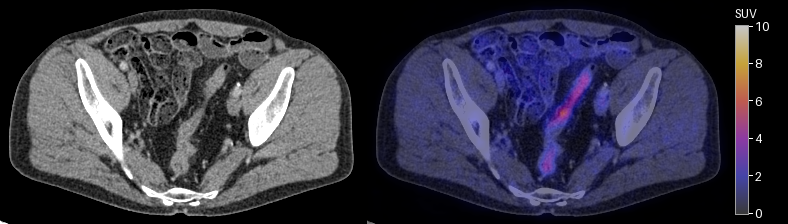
PET/CT with FDG, transverse slice; CT on the left, PET fused with CT on the right.
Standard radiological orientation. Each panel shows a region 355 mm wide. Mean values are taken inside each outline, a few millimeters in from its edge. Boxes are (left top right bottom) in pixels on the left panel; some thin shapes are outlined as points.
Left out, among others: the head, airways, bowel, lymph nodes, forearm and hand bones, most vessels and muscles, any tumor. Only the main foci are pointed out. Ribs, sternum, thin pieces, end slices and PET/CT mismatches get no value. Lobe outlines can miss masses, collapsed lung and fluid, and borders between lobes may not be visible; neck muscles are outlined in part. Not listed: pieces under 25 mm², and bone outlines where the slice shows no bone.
Pelvis.
The left external iliac artery is at (232 82 240 95). Right external iliac artery: (119 61 128 70). The left external iliac vein is at (227 94 240 113). Right iliac vein: (127 71 137 90). The left gluteus maximus is at outline 329,142 334,166 326,172 272,184 229,203 219,198 255,168, mean SUV 0.7. The right gluteus maximus is at outline 36,133 95,157 137,188 143,197 133,200 100,184 44,169 33,158 33,136, mean SUV 0.7. Left gluteus medius, (263 65 335 155), mean SUV 1.0. The right gluteus medius is at (29 62 101 150), mean SUV 0.9. Left gluteus minimus outline 303,68 311,70 305,103 291,126 285,132 276,133 292,101 296,77: mean SUV 0.8. Right gluteus minimus outline 62,57 71,62 75,90 91,117 94,130 79,124 64,100 59,70: mean SUV 0.9. Left iliopsoas muscle (241 51 297 109): mean SUV 0.9. The right iliopsoas muscle is at (75 45 128 107), mean SUV 0.9. Left iliac bone (249 67 294 144): mean SUV 1.0. Right iliac bone, (76 59 122 160), mean SUV 1.1. Sacrum, (143 187 217 204), mean SUV 0.8.